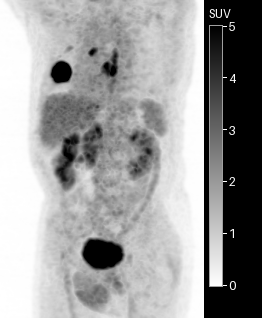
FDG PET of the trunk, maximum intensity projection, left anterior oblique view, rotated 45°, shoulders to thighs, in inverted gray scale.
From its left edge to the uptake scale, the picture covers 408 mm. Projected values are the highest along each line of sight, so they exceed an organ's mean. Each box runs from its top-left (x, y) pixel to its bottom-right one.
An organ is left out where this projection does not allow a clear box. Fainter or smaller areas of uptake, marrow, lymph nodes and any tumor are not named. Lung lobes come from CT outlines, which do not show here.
From top to bottom:
Liver: (37, 94) to (109, 159); around SUV 2.6 as projected
Spleen: (135, 100) to (167, 137); around SUV 2.1 as projected
Right kidney: (70, 116) to (107, 177); SUV up to 4.9 here
Left kidney: (121, 122) to (159, 183); SUV up to 4.6 here
Bladder: (80, 238) to (125, 270); peak above the display maximum of SUV 5
There is a focus of increased uptake in the right lung field, in or next to the middle lobe of the right lung (peak above the display maximum of SUV 5), at (49, 61) to (72, 84). Increased uptake in the chest, right of the midline covers (100, 49) to (119, 77) (peak above the display maximum of SUV 5). A focus of increased uptake lies in the chest, right of the midline, at (87, 47) to (98, 57); peak above the display maximum of SUV 5.
Further areas of uptake project over the abdomen or pelvis at (56, 145) to (73, 182); peak above the display maximum of SUV 5.